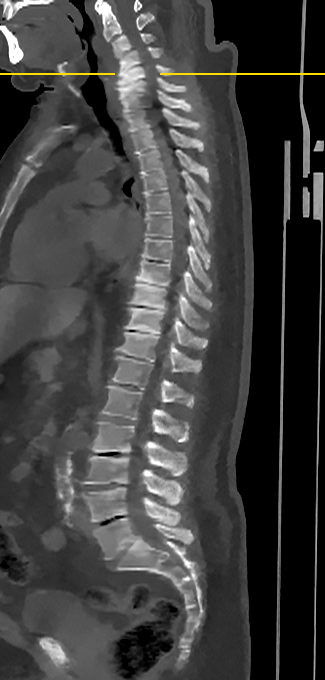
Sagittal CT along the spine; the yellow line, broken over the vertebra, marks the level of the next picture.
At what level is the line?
The line runs through the body of C5.
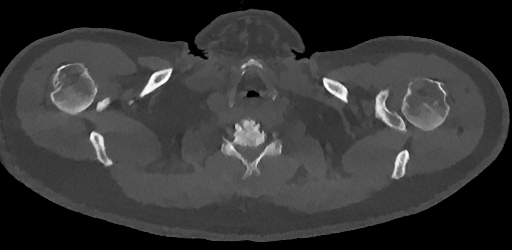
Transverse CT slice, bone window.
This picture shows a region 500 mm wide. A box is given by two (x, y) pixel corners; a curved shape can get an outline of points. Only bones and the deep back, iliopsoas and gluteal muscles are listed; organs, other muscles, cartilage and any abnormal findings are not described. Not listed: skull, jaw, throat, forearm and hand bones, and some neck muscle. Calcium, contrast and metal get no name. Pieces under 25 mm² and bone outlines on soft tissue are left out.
Anatomy:
C5: (226, 119)-(264, 146) and outline (221, 145) (234, 148) (234, 151) (250, 165) (253, 162) (257, 162) (255, 171) (250, 172) (248, 177) (244, 178) (247, 167) (237, 157) (222, 154)
Part of C6: (265, 141)-(281, 154) and (222, 141)-(231, 146)
Left clavicle: (321, 76)-(346, 100)
Right clavicle: (141, 66)-(174, 94) and (127, 98)-(131, 104)
Left humerus: (402, 76)-(450, 131)
Right humerus: (50, 61)-(97, 115)
Left scapula: (368, 86)-(410, 134) and (390, 150)-(409, 180)
Right scapula: (89, 90)-(129, 117) and (89, 132)-(114, 167)
Left paraspinal muscles (part): (260, 157)-(285, 186)
Right paraspinal muscles (part): (211, 157)-(239, 181)